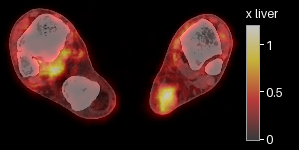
18F-FDG PET/CT, axial slice; PET fused with CT.
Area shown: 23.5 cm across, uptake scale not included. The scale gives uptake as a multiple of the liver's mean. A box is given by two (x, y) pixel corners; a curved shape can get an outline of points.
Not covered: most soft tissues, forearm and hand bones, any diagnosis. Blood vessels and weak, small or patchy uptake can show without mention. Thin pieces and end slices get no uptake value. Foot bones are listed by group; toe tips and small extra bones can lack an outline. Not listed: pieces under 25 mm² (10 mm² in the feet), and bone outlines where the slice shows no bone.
Ankle or foot level.
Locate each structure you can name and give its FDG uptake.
The left fibula is at (205, 58)-(223, 75). Right fibula (16, 51)-(40, 77): about 0.1 x liver. Left tibia (179, 19)-(221, 69): about 0.1 x liver. Right tibia, (16, 15)-(69, 64), about 0.1 x liver. The right tarsal bones are at (62, 76)-(100, 109), about 0.1 x liver.
Focal uptake in the right ankle or foot, next to the right tibia, at (48, 63)-(61, 74): up to 1.1 x liver. A blood vessel, other physiologic uptake, inflammation or a lesion can look like this.